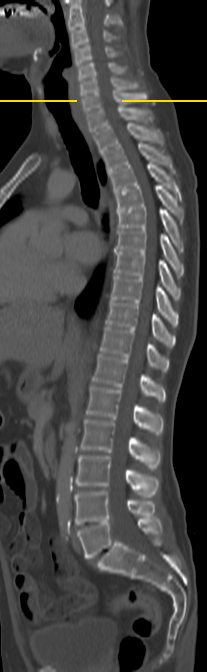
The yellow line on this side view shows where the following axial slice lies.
The line crosses the C7 vertebral body.
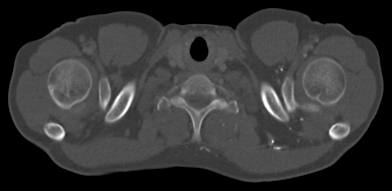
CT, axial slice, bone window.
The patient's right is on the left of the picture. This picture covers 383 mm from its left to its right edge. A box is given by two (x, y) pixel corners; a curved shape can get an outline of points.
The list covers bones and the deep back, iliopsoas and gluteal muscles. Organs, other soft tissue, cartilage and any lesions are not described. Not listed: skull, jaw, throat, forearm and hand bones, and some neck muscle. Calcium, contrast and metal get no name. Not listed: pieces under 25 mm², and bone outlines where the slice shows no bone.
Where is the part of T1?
At (218, 99)-(237, 112) and (158, 96)-(175, 109).
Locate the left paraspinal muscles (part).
At (204, 114)-(231, 144).
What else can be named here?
Left humerus: (302, 58)-(345, 107)
Left clavicle: (260, 83)-(289, 121)
Left scapula: (282, 78)-(326, 117) and (328, 122)-(349, 140)
Right scapula: (95, 79)-(110, 116) and (44, 122)-(64, 141) and (69, 102)-(89, 112)
Right paraspinal muscles (part): (163, 111)-(188, 140)
Right humerus: (48, 60)-(91, 110)
Right clavicle: (104, 80)-(136, 122)
C7: outline (176, 97) (182, 97) (196, 110) (206, 107) (215, 99) (222, 105) (220, 109) (212, 109) (205, 114) (198, 130) (198, 140) (193, 138) (190, 114) (183, 107) (173, 104) and (167, 74)-(215, 95) and (221, 88)-(234, 96)